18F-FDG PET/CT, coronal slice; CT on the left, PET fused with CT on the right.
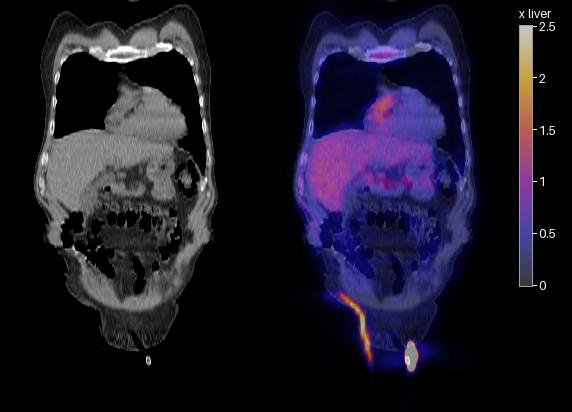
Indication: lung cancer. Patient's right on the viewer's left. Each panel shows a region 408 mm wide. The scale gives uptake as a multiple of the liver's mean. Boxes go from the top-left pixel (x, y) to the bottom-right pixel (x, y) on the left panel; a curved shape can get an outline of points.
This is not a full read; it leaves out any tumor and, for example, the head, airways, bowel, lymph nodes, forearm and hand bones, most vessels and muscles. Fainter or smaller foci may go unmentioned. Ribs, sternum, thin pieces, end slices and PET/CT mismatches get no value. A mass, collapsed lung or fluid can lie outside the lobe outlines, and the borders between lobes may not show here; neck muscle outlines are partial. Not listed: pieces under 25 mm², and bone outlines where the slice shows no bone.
The plane lies in the front part of the trunk.
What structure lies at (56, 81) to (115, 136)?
Right middle lobe, mean uptake 0.2 times the liver's.
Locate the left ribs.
At (163, 44) to (171, 52) and (177, 50) to (181, 52) and (188, 59) to (192, 65) and (194, 75) to (198, 83) and (199, 97) to (202, 105) and (202, 119) to (205, 133) and (207, 150) to (209, 164).
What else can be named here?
Stomach: (147, 153) to (175, 199) and (114, 184) to (144, 196); mean uptake 0.6 times the liver's
Gallbladder: (80, 181) to (97, 208); mean uptake 0.5 times the liver's
Right ventricle: (121, 87) to (168, 139); mean uptake 0.6 times the liver's
Right ribs: (61, 59) to (64, 65) and (55, 75) to (58, 83) and (53, 97) to (55, 105) and (51, 122) to (53, 133) and (42, 156) to (47, 161)
Sternum: (106, 47) to (146, 61)
Left lower lobe: (180, 137) to (205, 171)
Left upper lobe: outline (158, 53) (179, 53) (190, 66) (196, 96) (198, 97) (202, 146) (201, 143) (197, 143) (196, 139) (195, 143) (194, 139) (188, 139) (188, 134) (190, 133) (189, 122) (181, 102) (178, 102) (173, 96) (163, 93) (160, 86) (155, 86) (154, 83) (139, 83) (138, 80) (133, 80) (127, 74) (125, 66) (128, 65) (128, 62) (138, 62) (139, 59) (152, 59); mean uptake 0.1 times the liver's
Right atrium: (106, 94) to (133, 127); mean uptake 1.1 times the liver's
Liver: (46, 131) to (172, 211); mean uptake on this slice 0.9 times the whole liver's mean
Myocardium: (155, 106) to (187, 139)
Right upper lobe: (59, 53) to (118, 93); mean uptake 0.2 times the liver's
Left ventricle: (163, 112) to (183, 133); mean uptake 0.4 times the liver's
There is also increased uptake at (146, 340) to (158, 370), (92, 303) to (110, 355) and (86, 297) to (89, 302) (brightest of these: peak over 2.5 x liver, where the scale ends), outside the named organs.